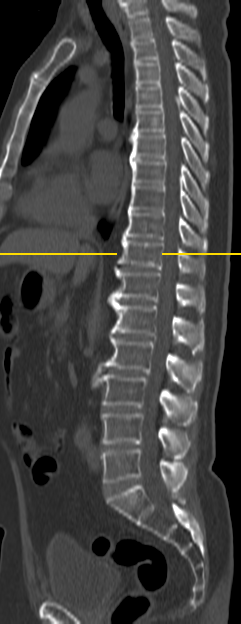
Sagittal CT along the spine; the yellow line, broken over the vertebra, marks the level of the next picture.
The line runs through the body of T11.
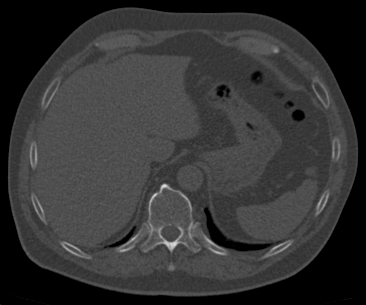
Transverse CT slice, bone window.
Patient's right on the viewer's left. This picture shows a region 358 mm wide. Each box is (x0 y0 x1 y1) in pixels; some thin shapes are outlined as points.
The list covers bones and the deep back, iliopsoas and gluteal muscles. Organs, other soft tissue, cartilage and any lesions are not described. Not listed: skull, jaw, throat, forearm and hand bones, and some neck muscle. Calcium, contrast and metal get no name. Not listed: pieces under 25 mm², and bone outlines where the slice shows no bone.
T11 vertebra: (140 184 201 252). Left 7th rib: (312 76 328 106). Left 8th rib: (332 136 339 160). Left 9th rib: (316 188 328 214). Left 10th rib: (263 239 293 257). Left 11th rib: (193 223 228 255). Right 7th rib: (43 76 61 106). Right 8th rib: (29 141 36 166). Right 9th rib: (31 193 45 223). The right 10th rib is at (58 241 90 258). Right 11th rib at (115 224 147 252). The left deep back muscles are at (177 250 241 275). The right deep back muscles are at (100 249 165 272).